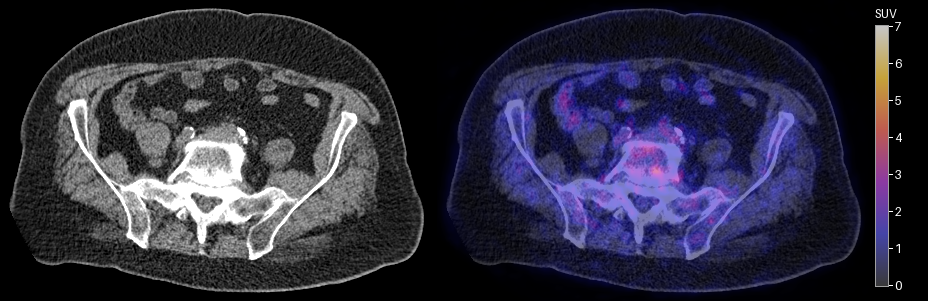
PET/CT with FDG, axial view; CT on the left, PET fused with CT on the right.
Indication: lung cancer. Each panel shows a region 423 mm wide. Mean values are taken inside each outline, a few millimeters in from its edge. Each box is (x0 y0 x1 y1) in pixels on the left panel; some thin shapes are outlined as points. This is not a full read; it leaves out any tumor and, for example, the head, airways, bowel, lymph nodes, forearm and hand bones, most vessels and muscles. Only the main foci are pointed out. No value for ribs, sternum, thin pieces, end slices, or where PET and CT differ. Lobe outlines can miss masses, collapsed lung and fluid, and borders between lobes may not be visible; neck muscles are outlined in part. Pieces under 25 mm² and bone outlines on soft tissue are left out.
The slice passes through the pelvis.
Structures:
Left iliac artery: (228 126 249 143)
Right iliac artery: (182 126 193 136)
Left iliac vein: (208 126 236 140)
Right iliac vein: (174 134 189 148)
Left paraspinal muscles: (208 231 243 257); mean SUV 0.8
Right paraspinal muscles: (154 218 195 251); mean SUV 1.1
Left gluteus maximus: (276 235 329 260); mean SUV 0.5
Right gluteus maximus: (88 221 119 240); mean SUV 0.5
Left gluteus medius: outline 359,138 369,144 375,158 366,205 301,236 285,237 282,229 296,212 344,173 354,143; mean SUV 0.9
Right gluteus medius: (54 124 124 220); mean SUV 1.0
Left iliacus muscle: outline 330,115 338,120 330,165 323,176 309,186 296,191 287,190 279,180 279,174 310,168 322,126; mean SUV 0.9
Left psoas muscle: (264 138 293 168); mean SUV 0.8
Right psoas muscle: (137 123 169 159); mean SUV 0.6
Right iliacus muscle: (100 155 132 180) and (90 120 98 143); mean SUV 0.7
Left iliac bone: outline 344,111 355,114 357,120 341,144 335,170 326,182 290,212 273,235 272,248 250,259 247,247 250,229 279,202 282,191 288,197 300,197 327,173; mean SUV 1.5
Right iliac bone: outline 79,98 86,100 87,137 93,156 117,183 124,186 135,183 147,209 150,231 146,248 127,236 128,217 124,206 74,137 68,109 71,101; mean SUV 1.3
Sacrum: (136 178 281 242); mean SUV 1.5
Vertebra: (170 141 241 185); mean SUV 2.2